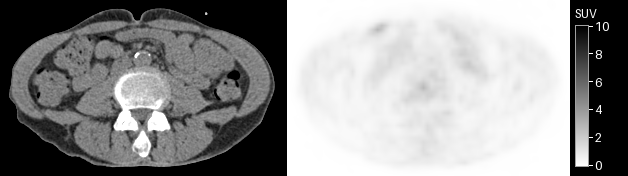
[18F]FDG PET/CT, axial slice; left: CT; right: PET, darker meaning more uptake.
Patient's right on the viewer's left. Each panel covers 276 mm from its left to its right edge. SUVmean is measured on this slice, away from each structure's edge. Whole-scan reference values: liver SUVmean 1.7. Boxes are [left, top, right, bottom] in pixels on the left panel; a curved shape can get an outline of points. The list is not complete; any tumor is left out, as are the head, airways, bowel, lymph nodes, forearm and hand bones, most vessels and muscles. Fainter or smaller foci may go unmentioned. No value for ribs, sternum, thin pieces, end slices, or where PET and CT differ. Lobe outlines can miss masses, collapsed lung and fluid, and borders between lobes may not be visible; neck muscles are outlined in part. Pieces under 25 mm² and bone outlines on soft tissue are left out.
Abdomen.
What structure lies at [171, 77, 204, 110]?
Left psoas, SUVmean about 0.7.
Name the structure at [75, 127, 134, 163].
Right deep back muscles, SUVmean about 0.6.
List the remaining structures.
Left deep back muscles: [154, 122, 208, 164]; SUVmean about 0.6
Vertebrae (parts of two levels): [113, 72, 161, 129] and [153, 112, 169, 129] and [121, 118, 135, 129] and [149, 118, 161, 129] and [133, 133, 149, 155]; SUVmean about 1.1
Aorta: [134, 51, 151, 66]; SUVmean about 1.1, below the liver
Right psoas: [78, 79, 111, 113]; SUVmean about 0.5